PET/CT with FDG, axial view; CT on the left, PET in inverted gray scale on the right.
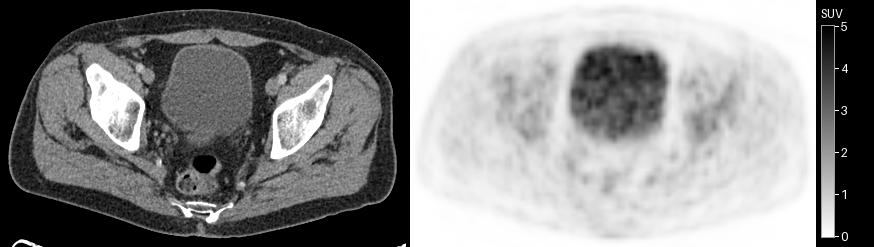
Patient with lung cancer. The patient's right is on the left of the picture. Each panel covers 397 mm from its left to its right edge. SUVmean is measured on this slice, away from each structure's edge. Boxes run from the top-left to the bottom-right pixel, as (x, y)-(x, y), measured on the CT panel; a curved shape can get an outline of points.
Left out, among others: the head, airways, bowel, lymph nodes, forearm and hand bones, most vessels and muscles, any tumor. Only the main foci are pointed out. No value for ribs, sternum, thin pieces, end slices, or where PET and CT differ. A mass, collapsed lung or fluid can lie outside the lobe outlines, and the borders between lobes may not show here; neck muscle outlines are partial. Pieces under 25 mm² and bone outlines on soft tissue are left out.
Pelvis.
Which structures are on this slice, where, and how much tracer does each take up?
Anatomy and uptake:
- Urinary bladder: (161, 47)-(252, 133); peak SUV 4.9 in this picture
- Left external iliac artery: (277, 73)-(287, 83)
- Right external iliac artery: (136, 62)-(144, 72)
- Left external iliac vein: (265, 78)-(279, 94)
- Right external iliac vein: (142, 68)-(155, 83)
- Left gluteus maximus: (234, 158)-(367, 217); SUVmean 0.6
- Right gluteus maximus: outline (42, 141) (65, 152) (88, 156) (141, 176) (167, 201) (170, 211) (153, 211) (102, 189) (49, 177) (37, 163) (37, 147); SUVmean 0.6
- Left gluteus medius: outline (354, 84) (367, 85) (376, 101) (375, 115) (365, 133) (361, 154) (353, 160) (338, 163) (318, 160) (302, 163) (303, 158) (315, 158) (329, 150) (345, 134) (353, 117) (350, 90); SUVmean 0.8
- Right gluteus medius: (37, 76)-(75, 146); SUVmean 0.7
- Left gluteus minimus: outline (340, 79) (350, 84) (341, 126) (318, 149) (300, 154) (330, 115); SUVmean 0.8
- Right gluteus minimus: outline (71, 70) (78, 76) (82, 103) (91, 120) (101, 128) (105, 140) (86, 134) (66, 111) (65, 82); SUVmean 0.8
- Left iliopsoas: (279, 59)-(333, 98); SUVmean 1.0
- Right iliopsoas: (83, 47)-(139, 89); SUVmean 0.9
- Left ilium: (271, 75)-(332, 158); SUVmean 1.7
- Right ilium and acetabulum: (86, 64)-(144, 149); SUVmean 1.5
- Sacrum: (171, 201)-(232, 221); SUVmean 0.6
Increased uptake in or close to the urinary bladder lies at (173, 56)-(184, 78), (190, 66)-(200, 75) and (214, 56)-(236, 70); highest among them: peak SUV 4.9 in this picture.